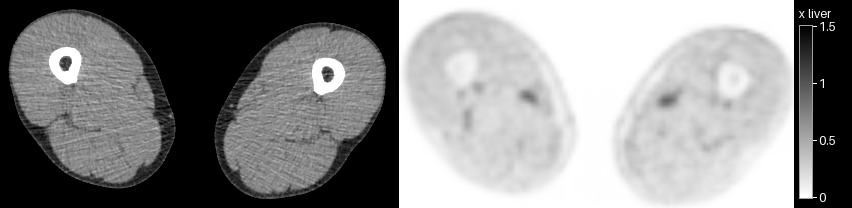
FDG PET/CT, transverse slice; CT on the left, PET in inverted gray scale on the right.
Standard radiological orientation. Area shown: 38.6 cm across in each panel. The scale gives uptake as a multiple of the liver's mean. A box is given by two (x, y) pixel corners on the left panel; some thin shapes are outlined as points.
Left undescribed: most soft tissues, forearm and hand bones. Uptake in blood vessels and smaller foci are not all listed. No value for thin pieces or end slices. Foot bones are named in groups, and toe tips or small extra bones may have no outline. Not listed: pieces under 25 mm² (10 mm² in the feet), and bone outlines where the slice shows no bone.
Thighs.
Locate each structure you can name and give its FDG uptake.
Anatomy and uptake:
Left femur: (312, 57)-(344, 94); mean uptake 0.2 times the liver's
Right femur: (49, 47)-(81, 84); mean uptake 0.1 times the liver's